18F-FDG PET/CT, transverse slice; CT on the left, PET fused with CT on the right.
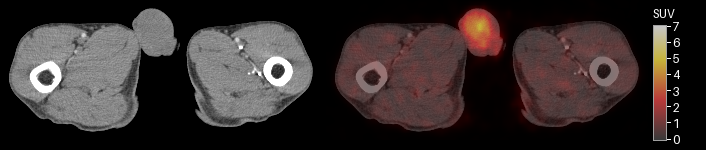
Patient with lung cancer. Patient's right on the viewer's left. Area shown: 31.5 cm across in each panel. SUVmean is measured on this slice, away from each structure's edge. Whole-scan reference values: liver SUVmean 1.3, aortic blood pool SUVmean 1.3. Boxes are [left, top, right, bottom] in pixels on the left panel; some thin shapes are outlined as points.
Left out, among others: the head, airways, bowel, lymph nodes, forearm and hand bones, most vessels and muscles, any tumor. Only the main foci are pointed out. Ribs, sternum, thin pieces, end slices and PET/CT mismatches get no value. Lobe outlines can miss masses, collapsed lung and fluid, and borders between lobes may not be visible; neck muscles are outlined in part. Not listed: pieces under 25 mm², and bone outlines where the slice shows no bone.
Level of the upper thighs, below the pelvic bones.
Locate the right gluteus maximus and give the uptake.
At [51, 92, 102, 119]; SUVmean about 0.5.
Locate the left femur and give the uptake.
At [263, 56, 292, 86]; SUVmean about 0.3.
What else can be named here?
Right femur: [30, 61, 61, 92]; SUVmean about 0.5
There is a focus of increased uptake in the region below the hip bones, near the midline (peak SUV 5.0 in this picture), at [149, 21, 158, 31].